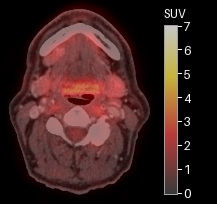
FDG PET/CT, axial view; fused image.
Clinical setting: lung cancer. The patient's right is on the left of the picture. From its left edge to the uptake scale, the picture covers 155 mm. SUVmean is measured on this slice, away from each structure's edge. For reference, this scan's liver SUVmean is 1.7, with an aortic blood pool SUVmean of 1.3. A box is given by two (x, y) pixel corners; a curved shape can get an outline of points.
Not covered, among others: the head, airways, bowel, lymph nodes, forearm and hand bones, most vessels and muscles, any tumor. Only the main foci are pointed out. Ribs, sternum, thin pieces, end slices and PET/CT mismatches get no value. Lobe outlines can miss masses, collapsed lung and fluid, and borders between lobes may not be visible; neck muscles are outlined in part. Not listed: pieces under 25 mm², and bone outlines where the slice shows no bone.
Level of the middle cervical spine.
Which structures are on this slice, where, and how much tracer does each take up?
Cervical vertebrae (parts of two levels): (64, 107)-(89, 124) and (101, 116)-(106, 123) and (47, 117)-(63, 136) and (90, 124)-(106, 132) and (81, 130)-(108, 144); SUVmean about 1.1
A focus of increased uptake lies at the level of the middle of the neck, near the midline, in front of the spine, at (63, 82)-(101, 94); peak SUV 3.3 in this picture. There is a focus of increased uptake at the level of the middle of the neck, left of the midline, beside the spine (peak SUV 2.8 in this picture), at (95, 107)-(101, 113).